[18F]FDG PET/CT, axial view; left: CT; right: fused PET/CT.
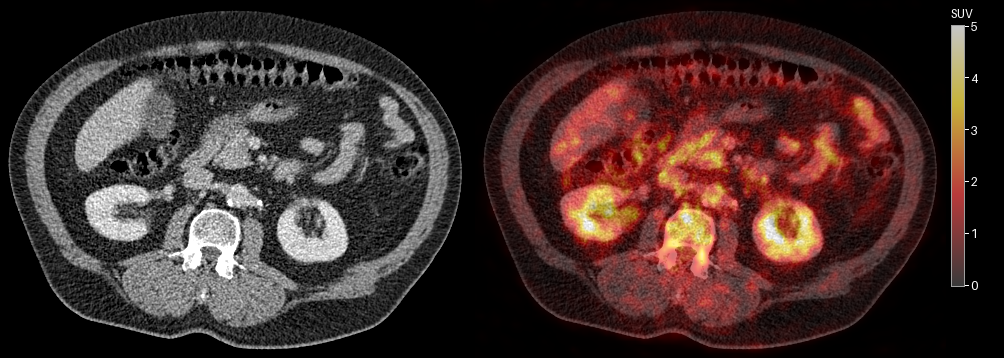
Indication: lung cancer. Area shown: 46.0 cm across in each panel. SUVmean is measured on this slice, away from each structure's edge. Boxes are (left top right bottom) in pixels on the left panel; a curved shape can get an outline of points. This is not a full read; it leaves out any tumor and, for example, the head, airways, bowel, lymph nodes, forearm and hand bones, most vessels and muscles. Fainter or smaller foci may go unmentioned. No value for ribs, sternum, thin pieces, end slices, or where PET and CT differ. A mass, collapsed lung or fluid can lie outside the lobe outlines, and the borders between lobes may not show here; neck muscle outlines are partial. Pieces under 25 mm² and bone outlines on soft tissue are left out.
Abdominal level.
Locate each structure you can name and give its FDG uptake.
Gallbladder, (142 91 173 138), SUVmean about 1.1. Left kidney (277 199 347 261): SUVmean about 3.3. Right kidney (85 185 149 239): SUVmean about 2.9. Liver, (74 79 153 170), SUVmean about 1.6. Pancreas (213 125 250 169): SUVmean about 2.5. The stomach is at (220 99 299 127), SUVmean about 0.8. The aorta is at (225 184 249 206), SUVmean about 2.7. The inferior vena cava is at (184 168 212 189), SUVmean about 2.4. Left deep back muscles (213 273 281 324): SUVmean about 1.0. The right deep back muscles are at (125 262 199 313), SUVmean about 0.8. The left psoas is at (242 219 261 261), SUVmean about 1.2. Right psoas (165 208 187 247): SUVmean about 0.8. Vertebrae (parts of two levels), (170 210 244 278) and (216 264 221 273), SUVmean about 3.3.
Increased uptake in or close to the left kidney lies at (287 215 309 244), (321 239 328 244) and (325 215 332 232); brightest of these: peak over SUV 5, where the scale ends. On PET there is increased uptake at (103 212 120 231), (114 201 120 208) and (130 205 137 215), in or next to the right kidney (highest among them: peak over SUV 5, where the scale ends).